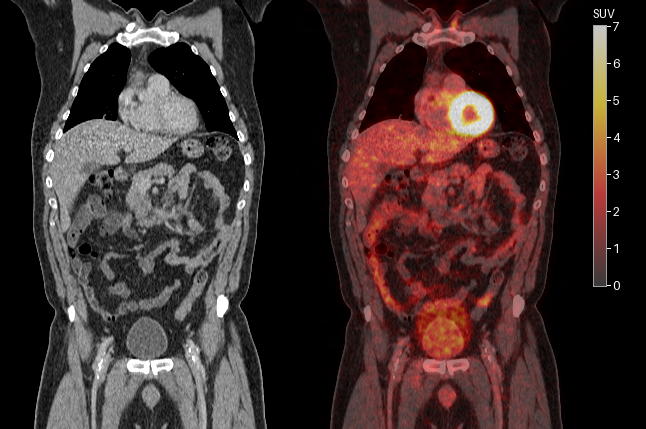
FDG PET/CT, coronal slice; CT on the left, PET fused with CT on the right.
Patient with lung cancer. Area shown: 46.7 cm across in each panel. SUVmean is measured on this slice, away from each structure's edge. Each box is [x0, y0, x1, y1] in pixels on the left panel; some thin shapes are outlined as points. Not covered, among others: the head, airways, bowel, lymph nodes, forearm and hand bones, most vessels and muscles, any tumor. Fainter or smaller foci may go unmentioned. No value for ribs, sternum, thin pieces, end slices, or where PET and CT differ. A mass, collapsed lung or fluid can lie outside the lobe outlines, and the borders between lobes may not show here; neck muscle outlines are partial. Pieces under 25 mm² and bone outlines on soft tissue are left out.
The plane lies in the front part of the trunk.
Structures:
Urinary bladder: [127, 320, 166, 359]; peak SUV 4.2 in this picture
Gallbladder: [80, 163, 99, 173]; SUVmean about 1.6, below the liver
Liver: outline 90,120 117,122 121,126 128,127 137,133 145,133 162,139 174,139 174,141 162,153 143,162 134,162 133,164 124,162 127,155 132,151 131,149 120,149 117,152 119,160 115,164 84,162 79,171 82,174 87,174 87,177 72,199 72,203 68,208 70,224 67,229 62,231 59,199 51,177 51,165 55,156 55,148 64,133; SUVmean about 2.4
Left lower lobe: [216, 126, 237, 138]
Right middle lobe: [64, 90, 120, 130]; SUVmean about 0.5, well below the liver
Left upper lobe: [149, 43, 231, 130]; SUVmean about 0.4, well below the liver
Right upper lobe: [74, 45, 129, 100]; SUVmean about 0.3, well below the liver
Pancreas: outline 157,163 170,165 173,173 170,177 167,175 162,177 151,175 140,180 141,203 147,213 137,218 135,210 130,209 126,201 126,195 132,184 132,176 139,170 150,169; SUVmean about 1.8, below the liver
Stomach: [181, 139, 203, 158]; SUVmean about 2.1, similar to the liver
Myocardium: [154, 94, 199, 136]; over SUV 7, where the scale ends
Right atrium: [116, 86, 137, 126]; SUVmean about 1.9, below the liver
Left ventricle: [165, 99, 192, 130]; SUVmean about 6.0, well above the liver
Right ventricle: [135, 103, 162, 134]; SUVmean about 2.4, similar to the liver
Aorta: [137, 90, 151, 100]
Left external iliac or femoral artery: [187, 339, 200, 366]; SUVmean about 1.1, below the liver
Right external iliac or femoral artery: outline 107,337 112,338 104,348 99,370 96,372 93,368 93,363 102,343
Left femoral vein: [185, 348, 193, 366]
Right femoral vein: [101, 354, 109, 372]
Portal and splenic vein: [140, 178, 164, 188] and [124, 150, 129, 153]
Main pulmonary artery: [148, 73, 168, 96]; SUVmean about 1.9, below the liver
Left iliopsoas: [200, 305, 220, 357]; SUVmean about 0.9
Right iliopsoas: [74, 324, 90, 357]; SUVmean about 0.8
Left pubic bone: [150, 358, 173, 374]; SUVmean about 1.6
Left ilium: [216, 294, 228, 316]; SUVmean about 1.3
Right pubic bone: [127, 360, 148, 374]; SUVmean about 1.8
Right ilium: [68, 305, 73, 319]
Right clavicle: [126, 24, 134, 31]
Sternum: [130, 28, 165, 44]
Right ribs: [118, 34, 123, 44] and [100, 45, 107, 53] and [84, 64, 89, 72] and [73, 86, 77, 96] and [63, 111, 68, 119] and [55, 129, 61, 138] and [46, 152, 52, 162] and [46, 176, 51, 186] and [49, 199, 56, 207]
Left ribs: [172, 32, 178, 42] and [191, 47, 197, 53] and [210, 66, 214, 76] and [220, 88, 225, 96] and [229, 112, 234, 121] and [237, 131, 242, 141] and [244, 154, 250, 164] and [244, 180, 248, 190] and [238, 200, 243, 207]
On PET there is increased uptake at [144, 330, 147, 331], [149, 348, 151, 351] and [163, 339, 164, 342], in or next to the urinary bladder (brightest of these: peak SUV 4.2 in this picture).
Focal uptake in the lower neck or upper chest, near the midline, next to the sternum, at [156, 22, 159, 27]: peak SUV 4.2 in this picture.